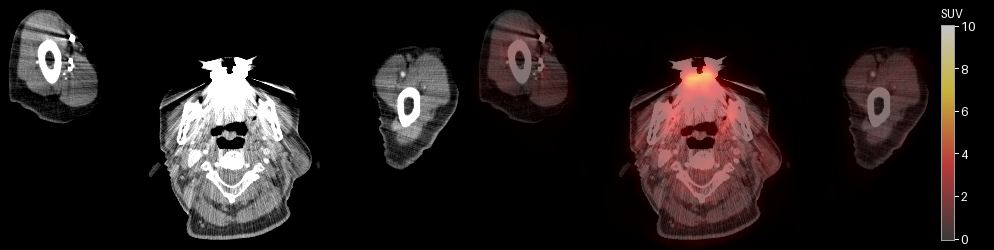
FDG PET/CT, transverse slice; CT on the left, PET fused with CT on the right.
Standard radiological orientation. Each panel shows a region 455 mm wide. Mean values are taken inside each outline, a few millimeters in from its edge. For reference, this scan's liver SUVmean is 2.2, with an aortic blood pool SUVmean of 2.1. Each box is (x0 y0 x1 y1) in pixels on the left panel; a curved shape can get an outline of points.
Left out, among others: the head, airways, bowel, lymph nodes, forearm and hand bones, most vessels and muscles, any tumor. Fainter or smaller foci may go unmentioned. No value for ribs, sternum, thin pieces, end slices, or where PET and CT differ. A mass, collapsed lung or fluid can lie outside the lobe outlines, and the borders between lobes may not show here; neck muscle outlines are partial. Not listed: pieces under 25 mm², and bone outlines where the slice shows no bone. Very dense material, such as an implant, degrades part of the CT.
Level of the upper cervical spine.
The left humerus is at (397 87 419 128), SUVmean 0.5. Right humerus, (38 38 60 85), SUVmean 0.7. The cervical vertebra is at (221 150 243 169) and outline 206,161 228,186 239,183 249,172 259,177 252,180 233,202 229,202 206,175 209,170 201,166 and (254 163 263 171), SUVmean 1.6.
A focus of increased uptake lies at the level of the upper neck, over 4 cm in front of the spine, near the midline, at (212 66 248 99); peak SUV 6.0 in this picture. A focus of increased uptake lies at the level of the upper neck, right of the midline, in front of the spine, at (200 108 208 123); peak SUV 3.6 in this picture. Focal uptake at the level of the upper neck, left of the midline, in front of the spine, at (252 112 263 131): peak SUV 3.5 in this picture.